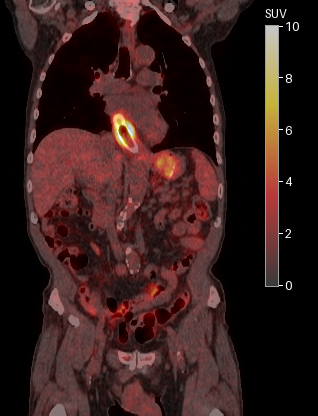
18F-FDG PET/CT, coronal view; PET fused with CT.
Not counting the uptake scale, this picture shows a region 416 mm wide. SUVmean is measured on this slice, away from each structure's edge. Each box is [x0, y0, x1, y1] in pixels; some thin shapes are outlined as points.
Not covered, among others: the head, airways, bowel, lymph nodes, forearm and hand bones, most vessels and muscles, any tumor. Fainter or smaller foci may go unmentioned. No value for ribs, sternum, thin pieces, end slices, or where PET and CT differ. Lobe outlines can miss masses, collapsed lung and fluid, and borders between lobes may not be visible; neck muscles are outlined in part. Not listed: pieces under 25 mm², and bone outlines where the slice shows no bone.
The plane lies in the middle of the trunk.
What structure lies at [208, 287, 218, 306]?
Left ilium, SUVmean 1.2.
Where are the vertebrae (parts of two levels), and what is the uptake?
At [117, 0, 139, 12] and [120, 13, 138, 20]; SUVmean 2.0.
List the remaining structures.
Right upper lobe: [45, 13, 117, 83]; SUVmean 0.4
Right ilium: [48, 289, 62, 312] and [69, 317, 77, 323]; SUVmean 1.5
Right ribs: [109, 0, 114, 5] and [82, 13, 96, 23] and [62, 34, 70, 42] and [48, 54, 53, 63] and [41, 73, 44, 81] and [37, 90, 41, 98] and [34, 111, 38, 119] and [31, 129, 35, 141] and [27, 154, 31, 162] and [27, 182, 30, 190] and [31, 214, 36, 222]
Left ventricle: [148, 122, 158, 130]
Pancreas: [159, 186, 177, 201] and [182, 191, 187, 196]; SUVmean 1.3
Left lower lobe: [153, 90, 215, 162]; SUVmean 0.3
Inferior vena cava: [104, 176, 122, 258] and [101, 131, 116, 158]; SUVmean 1.3
Right pubic bone: [118, 352, 134, 370]; SUVmean 1.7
Right humerus: [29, 0, 55, 12]; SUVmean 0.6
Liver: [32, 127, 122, 214]; SUVmean 2.0
Left ribs: [142, 0, 149, 5] and [156, 9, 169, 25] and [182, 37, 189, 46] and [198, 60, 203, 68] and [206, 77, 210, 85] and [210, 96, 213, 106] and [212, 114, 217, 123] and [214, 131, 217, 143] and [216, 152, 220, 162] and [218, 184, 221, 198] and [214, 217, 219, 226]
Left external iliac or femoral artery: outline 168,326 174,330 178,337 178,344 183,352 183,366 179,366 175,341 172,335 167,331
Left external iliac or femoral vein: [167, 335, 177, 363]; SUVmean 1.1
Right clavicle: [85, 2, 93, 8]
Myocardium: [144, 118, 167, 141]; SUVmean 1.7
Right external iliac or femoral vein: [94, 334, 105, 366]
Right external iliac or femoral artery: [96, 320, 103, 338]
Left atrium: [108, 94, 155, 130]; SUVmean 1.2
Right femur: [49, 403, 65, 415]; SUVmean 0.5
Left iliopsoas: [178, 298, 206, 361]; SUVmean 0.9
Pulmonary artery: [96, 81, 127, 93] and [137, 73, 154, 85]; SUVmean 1.3
Right femoral artery: [87, 360, 92, 372]
Left pubic bone: [137, 352, 153, 368]; SUVmean 1.5
Left femur: [209, 409, 222, 415]
Left upper lobe: [137, 11, 207, 115]; SUVmean 0.3
Right iliopsoas: [65, 305, 95, 368]; SUVmean 1.0
Right lower lobe: [33, 81, 109, 151]; SUVmean 0.3
Right middle lobe: outline 57,81 77,81 82,84 89,84 87,91 90,96 95,96 99,99 98,104 88,104 85,97 75,89
Aorta: [117, 156, 146, 229] and [135, 47, 153, 63] and [125, 249, 138, 269]; SUVmean 1.5
Spleen: [192, 150, 216, 200]; SUVmean 2.3
Left clavicle: [165, 4, 172, 12]
Stomach: [153, 150, 185, 179]; SUVmean 4.1
Portal and splenic vein: [78, 172, 97, 186]
An area of increased uptake lies in the lower chest or upper abdomen, near the midline, next to the left atrium and the inferior vena cava, covering [110, 112, 135, 147]; peak above SUV 10, the top of the scale.
There is also increased uptake at [150, 285, 156, 295] and [118, 305, 122, 312] (brightest of these: peak SUV 5.7 in this picture), outside the named organs.